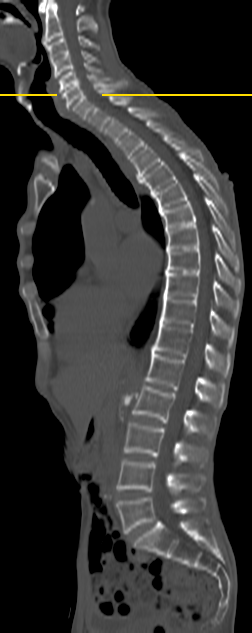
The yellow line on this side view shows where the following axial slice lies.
The slice is at C6.
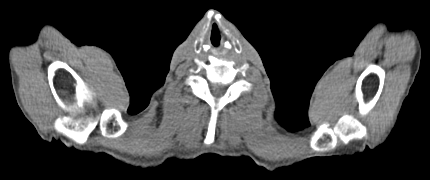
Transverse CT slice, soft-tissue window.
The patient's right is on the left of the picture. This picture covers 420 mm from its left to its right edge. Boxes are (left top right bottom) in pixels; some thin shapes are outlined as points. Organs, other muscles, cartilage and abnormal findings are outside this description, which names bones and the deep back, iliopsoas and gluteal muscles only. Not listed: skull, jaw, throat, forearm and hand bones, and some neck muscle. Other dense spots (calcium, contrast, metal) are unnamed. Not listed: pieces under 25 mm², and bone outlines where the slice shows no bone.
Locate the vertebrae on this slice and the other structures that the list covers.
The C6 vertebra is at (194 57 247 81). Part of C7 at outline 191,76 201,77 207,82 208,92 215,103 240,80 250,83 250,89 242,90 236,98 214,112 214,108 194,93 186,82. Part of T1 at (205 111 216 142). Left clavicle at (309 124 336 149). Right clavicle: (100 110 127 136). The left humerus is at (355 65 383 122). Right humerus at (49 61 95 117). Left scapula at (334 115 367 143). Right scapula at (54 114 98 144). Left deep back muscles (part) at (218 110 244 142). Right deep back muscles (part): (178 102 205 139).